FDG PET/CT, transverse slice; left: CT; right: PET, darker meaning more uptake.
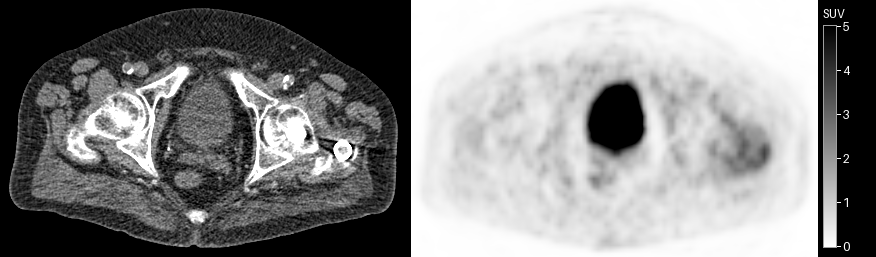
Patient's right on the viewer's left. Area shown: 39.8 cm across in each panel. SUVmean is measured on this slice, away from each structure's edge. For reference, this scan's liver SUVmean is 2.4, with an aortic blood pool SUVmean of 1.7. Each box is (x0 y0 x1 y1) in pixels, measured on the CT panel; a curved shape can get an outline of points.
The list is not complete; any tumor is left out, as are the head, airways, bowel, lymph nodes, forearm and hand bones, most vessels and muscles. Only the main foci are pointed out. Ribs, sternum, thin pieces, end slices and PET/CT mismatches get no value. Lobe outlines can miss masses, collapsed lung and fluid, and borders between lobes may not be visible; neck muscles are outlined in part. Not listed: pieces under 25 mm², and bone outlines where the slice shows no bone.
The slice passes through the pelvis.
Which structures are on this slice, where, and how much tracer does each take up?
Urinary bladder (178 79 232 146): peak over SUV 5, where the scale ends. Left femoral artery at (284 76 293 86). Right femoral artery: (122 62 133 73). The left femoral vein is at (268 73 283 89). Right femoral vein at (134 62 147 75). Left gluteus maximus (224 176 369 226): SUVmean about 0.7. Right gluteus maximus (37 159 172 229): SUVmean about 0.7. The right gluteus medius is at (53 127 66 153). Left iliopsoas (302 84 327 110): SUVmean about 1.0. Right iliopsoas, (90 71 116 95), SUVmean about 0.9. Left hip bone around the acetabulum outline 225,70 239,71 254,87 278,100 264,114 267,132 274,144 289,151 293,157 247,186 245,181 256,160 256,116 222,73: SUVmean about 1.3. Right hip bone around the acetabulum, outline 179,65 186,65 192,73 173,95 156,105 150,136 150,158 155,175 151,175 117,147 117,140 135,133 144,119 144,108 147,112 144,99 137,95 137,88 163,79, SUVmean about 1.2. Coccyx or lowest sacrum at (188 210 206 221). Left femur (263 104 333 175) and (333 139 351 161): SUVmean about 1.1. The right femur is at (67 92 145 161), SUVmean about 0.7.